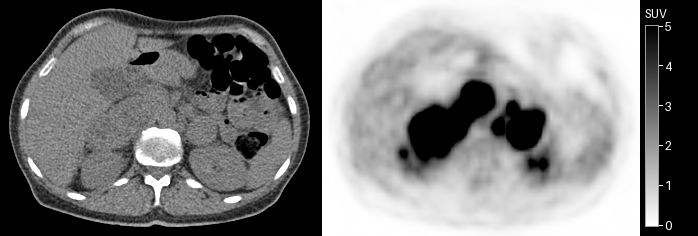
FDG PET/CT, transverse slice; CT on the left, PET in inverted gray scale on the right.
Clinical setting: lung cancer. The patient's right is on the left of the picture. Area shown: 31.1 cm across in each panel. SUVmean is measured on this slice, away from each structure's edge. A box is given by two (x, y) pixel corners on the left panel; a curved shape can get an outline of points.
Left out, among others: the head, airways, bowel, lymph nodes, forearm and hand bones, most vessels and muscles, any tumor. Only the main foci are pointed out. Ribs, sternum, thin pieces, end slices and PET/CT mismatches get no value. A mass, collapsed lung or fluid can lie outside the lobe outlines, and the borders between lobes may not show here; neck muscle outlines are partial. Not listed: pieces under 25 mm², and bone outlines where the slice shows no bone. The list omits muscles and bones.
Abdomen.
Structures:
Left adrenal: (186, 125)-(191, 138)
Gallbladder: (91, 68)-(124, 98); mean SUV 0.8, below the liver
Left kidney: (189, 145)-(245, 190); mean SUV 2.9, above the liver
Right kidney: (82, 151)-(122, 187)
Liver: outline (108, 26) (127, 28) (137, 40) (142, 37) (161, 39) (170, 44) (162, 50) (140, 51) (118, 70) (100, 67) (91, 72) (91, 84) (110, 100) (110, 105) (87, 121) (85, 130) (91, 147) (86, 142) (84, 148) (77, 151) (81, 161) (71, 181) (58, 185) (38, 167) (29, 150) (26, 129) (32, 97) (72, 43) (95, 29)
Pancreas: (146, 66)-(178, 84); mean SUV 1.9, above the liver
Spleen: (245, 120)-(290, 187); mean SUV 2.0, above the liver
Stomach with its contents: (146, 49)-(193, 76); mean SUV 1.8, similar to the liver
Aorta: (157, 108)-(176, 125)
IVC: (125, 97)-(147, 135)
On PET there is increased uptake at (205, 156)-(226, 171), in or next to the left kidney (peak above the display maximum of SUV 5). On PET there is increased uptake at (77, 148)-(86, 160), in or next to the right kidney (peak above the display maximum of SUV 5).
Further areas of uptake in the abdomen or pelvis: (86, 80)-(173, 164) and (169, 100)-(223, 150); brightest of these: peak above the display maximum of SUV 5.